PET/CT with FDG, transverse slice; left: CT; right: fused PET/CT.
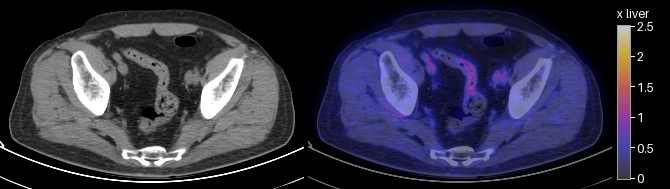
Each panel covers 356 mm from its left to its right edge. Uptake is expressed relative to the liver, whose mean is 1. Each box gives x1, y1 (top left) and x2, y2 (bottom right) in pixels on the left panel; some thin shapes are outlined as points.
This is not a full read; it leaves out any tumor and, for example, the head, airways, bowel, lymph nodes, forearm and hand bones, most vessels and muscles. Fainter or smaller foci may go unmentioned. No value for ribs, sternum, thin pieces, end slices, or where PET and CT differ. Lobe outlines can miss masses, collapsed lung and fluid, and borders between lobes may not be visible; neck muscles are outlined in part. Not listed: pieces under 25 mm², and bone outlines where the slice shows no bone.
The slice passes through the pelvis.
| Structure | Location | Uptake |
|---|---|---|
| left external iliac artery | x1=192 y1=68 x2=200 y2=83 | - |
| right external iliac artery | x1=112 y1=53 x2=120 y2=62 | - |
| left external iliac vein | x1=184 y1=72 x2=193 y2=83 | - |
| right iliac vein | x1=118 y1=62 x2=127 y2=74 | - |
| left gluteus maximus | x1=184 y1=125 x2=266 y2=162 | mean uptake 0.3 times the liver's |
| right gluteus maximus | outline 37,110 58,122 86,128 111,144 119,153 120,159 115,161 95,151 43,136 37,126 | mean uptake 0.3 times the liver's |
| left gluteus medius | x1=216 y1=66 x2=275 y2=129 | mean uptake 0.4 times the liver's |
| right gluteus medius | x1=32 y1=60 x2=69 y2=120 | mean uptake 0.4 times the liver's |
| left gluteus minimus | outline 251,62 257,63 259,68 235,104 225,110 240,82 245,66 | mean uptake 0.3 times the liver's |
| right gluteus minimus | outline 59,54 66,59 70,83 83,106 82,109 69,101 59,82 55,62 | mean uptake 0.4 times the liver's |
| left iliopsoas | x1=202 y1=47 x2=242 y2=82 | mean uptake 0.3 times the liver's |
| right iliopsoas | x1=68 y1=42 x2=114 y2=81 | mean uptake 0.5 times the liver's |
| left ilium | x1=201 y1=58 x2=243 y2=118 | mean uptake 0.3 times the liver's |
| right ilium | x1=71 y1=51 x2=109 y2=115 | mean uptake 0.4 times the liver's |
| sacrum | x1=123 y1=147 x2=184 y2=164 | mean uptake 0.2 times the liver's |